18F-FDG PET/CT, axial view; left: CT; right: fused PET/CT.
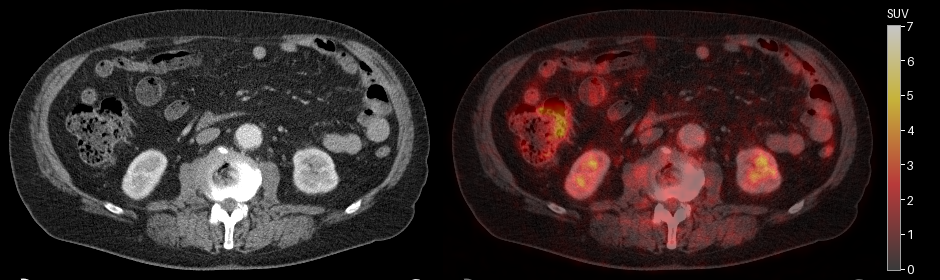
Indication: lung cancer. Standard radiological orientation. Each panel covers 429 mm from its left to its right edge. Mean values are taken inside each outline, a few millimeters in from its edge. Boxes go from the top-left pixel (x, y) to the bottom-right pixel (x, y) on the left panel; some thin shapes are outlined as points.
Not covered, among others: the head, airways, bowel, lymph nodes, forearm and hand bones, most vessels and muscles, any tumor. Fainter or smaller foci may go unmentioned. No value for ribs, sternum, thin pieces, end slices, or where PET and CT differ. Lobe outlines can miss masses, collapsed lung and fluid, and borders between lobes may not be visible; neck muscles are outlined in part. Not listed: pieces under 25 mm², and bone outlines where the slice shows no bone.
Abdomen.
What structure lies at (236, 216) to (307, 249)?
Left deep back muscles, SUVmean 0.9.
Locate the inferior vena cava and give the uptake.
At (196, 127) to (220, 143); SUVmean 1.3.
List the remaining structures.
Right kidney: (122, 150) to (166, 198); SUVmean 2.6
Right deep back muscles: (153, 213) to (221, 249); SUVmean 0.8
Right rib: (105, 202) to (121, 212)
Left kidney: (293, 148) to (337, 192); SUVmean 2.5
Aorta: (236, 124) to (261, 147); SUVmean 1.2
Left rib: (345, 199) to (360, 212)
Right psoas: (179, 162) to (198, 201); SUVmean 1.2
Left psoas: (261, 162) to (277, 203); SUVmean 0.8
Vertebrae (parts of two levels): (218, 168) to (256, 200) and (210, 204) to (220, 221) and (241, 205) to (247, 215) and (218, 210) to (241, 247)
Increased uptake in or close to the left kidney lies at (317, 158) to (323, 165); peak SUV 4.4 in this picture.
There is also increased uptake at (114, 117) to (120, 134) (peak SUV 4.5 in this picture), outside the named organs.